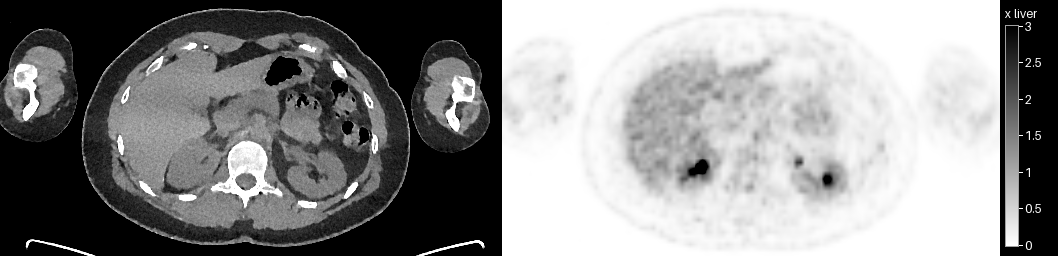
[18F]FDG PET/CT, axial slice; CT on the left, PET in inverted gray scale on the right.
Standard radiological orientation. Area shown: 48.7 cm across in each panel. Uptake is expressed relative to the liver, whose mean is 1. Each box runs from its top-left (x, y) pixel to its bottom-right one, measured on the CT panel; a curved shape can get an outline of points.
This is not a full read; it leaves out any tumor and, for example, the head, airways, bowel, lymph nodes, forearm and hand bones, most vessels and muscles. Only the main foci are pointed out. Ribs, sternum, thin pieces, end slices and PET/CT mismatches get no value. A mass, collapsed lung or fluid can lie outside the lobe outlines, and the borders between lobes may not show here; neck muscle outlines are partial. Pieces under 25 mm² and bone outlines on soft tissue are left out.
The slice passes through the abdomen.
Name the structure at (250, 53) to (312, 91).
Stomach, mean uptake 0.2 times the liver's.
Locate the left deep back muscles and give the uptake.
At (249, 196) to (311, 227); mean uptake 0.2 times the liver's.
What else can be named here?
Right kidney: (167, 139) to (220, 187); mean uptake 1.8 times the liver's
Aorta: (250, 121) to (268, 138); mean uptake 0.8 times the liver's
Left ribs: (334, 62) to (345, 76) and (363, 91) to (373, 107) and (372, 134) to (377, 152) and (345, 182) to (357, 198) and (298, 200) to (316, 207)
Liver: (123, 52) to (274, 189); here 1.0 times the whole liver's mean
Left humerus: (445, 76) to (475, 131); mean uptake 0.2 times the liver's
Left psoas: (269, 168) to (274, 179)
Inferior vena cava: (216, 118) to (238, 134); mean uptake 0.8 times the liver's
Vertebra: (210, 141) to (280, 207); mean uptake 0.6 times the liver's
Right humerus: (14, 63) to (37, 120); mean uptake 0.2 times the liver's
Pancreas: (226, 92) to (278, 117); mean uptake 0.7 times the liver's
Left kidney: (288, 152) to (347, 197); mean uptake 1.1 times the liver's
Right deep back muscles: (175, 194) to (240, 224); mean uptake 0.2 times the liver's
Right psoas: (218, 168) to (223, 176)
Right ribs: (147, 56) to (162, 70) and (121, 87) to (130, 102) and (118, 136) to (122, 153) and (140, 180) to (154, 195) and (178, 194) to (195, 200)
On PET there is increased uptake at (320, 173) to (330, 185), in or next to the left kidney (peak above 3 times the liver's mean, the top of the scale). On PET there is increased uptake at (185, 159) to (206, 176), in or next to the right kidney (peak above 3 times the liver's mean, the top of the scale).